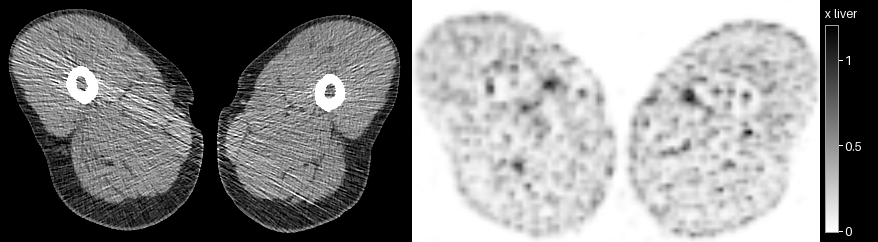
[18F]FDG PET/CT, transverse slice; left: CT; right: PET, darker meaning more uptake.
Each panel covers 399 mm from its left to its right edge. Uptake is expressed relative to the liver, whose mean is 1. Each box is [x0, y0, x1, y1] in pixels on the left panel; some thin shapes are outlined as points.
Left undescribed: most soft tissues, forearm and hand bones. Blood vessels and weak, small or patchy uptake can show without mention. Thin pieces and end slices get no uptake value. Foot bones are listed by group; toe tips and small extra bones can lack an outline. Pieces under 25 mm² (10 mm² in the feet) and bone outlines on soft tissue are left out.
Thighs.
Left femur [314, 73, 345, 111]: mean uptake 0.2 times the liver's. Right femur, [66, 66, 98, 104], mean uptake 0.2 times the liver's.